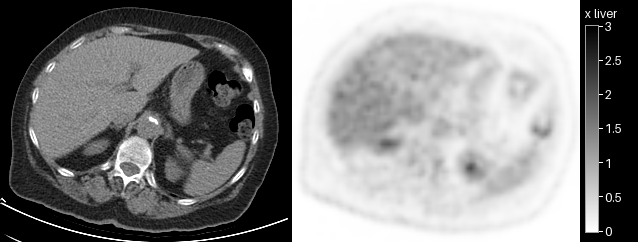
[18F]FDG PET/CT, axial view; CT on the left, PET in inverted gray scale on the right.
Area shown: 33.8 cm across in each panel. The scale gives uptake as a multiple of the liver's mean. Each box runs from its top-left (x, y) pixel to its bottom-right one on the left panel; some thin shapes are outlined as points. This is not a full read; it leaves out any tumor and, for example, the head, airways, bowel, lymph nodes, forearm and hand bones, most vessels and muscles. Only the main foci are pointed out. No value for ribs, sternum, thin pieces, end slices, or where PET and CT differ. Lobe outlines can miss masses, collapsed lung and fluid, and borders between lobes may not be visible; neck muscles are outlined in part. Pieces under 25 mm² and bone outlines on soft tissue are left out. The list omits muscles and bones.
Abdomen.
On this slice:
Left adrenal gland: (164, 124) to (172, 138)
Right adrenal gland: (109, 125) to (122, 129)
Left kidney: (164, 158) to (181, 180)
Right kidney: (85, 139) to (108, 154)
Liver: (34, 35) to (198, 156); here 1.0 times the whole liver's mean
Spleen: (184, 141) to (245, 195) and (177, 146) to (190, 157); mean uptake 0.7 times the liver's
Stomach: (170, 61) to (204, 123); mean uptake 0.6 times the liver's
Aorta: (136, 117) to (158, 137); mean uptake 0.9 times the liver's
Inferior vena cava: (112, 108) to (135, 124); mean uptake 1.1 times the liver's
Portal and splenic vein: (204, 147) to (210, 157)